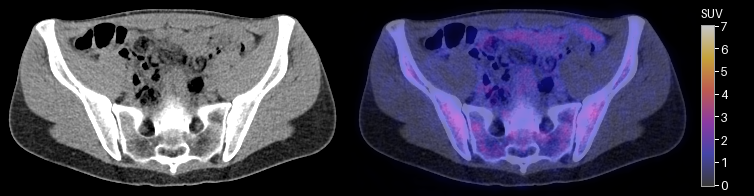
[18F]FDG PET/CT, axial slice; left: CT; right: fused PET/CT.
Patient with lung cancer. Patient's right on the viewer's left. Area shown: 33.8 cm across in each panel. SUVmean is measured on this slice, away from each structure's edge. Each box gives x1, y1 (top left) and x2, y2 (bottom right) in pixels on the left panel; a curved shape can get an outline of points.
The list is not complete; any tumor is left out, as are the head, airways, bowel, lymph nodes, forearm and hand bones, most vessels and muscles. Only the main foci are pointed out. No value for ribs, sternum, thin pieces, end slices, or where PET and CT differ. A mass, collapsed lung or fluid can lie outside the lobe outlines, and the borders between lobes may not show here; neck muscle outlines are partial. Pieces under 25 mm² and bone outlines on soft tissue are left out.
Pelvic level.
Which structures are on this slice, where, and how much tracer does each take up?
On this slice:
- Right iliac artery: x1=127 y1=70 x2=132 y2=77
- Left iliac vein: x1=205 y1=78 x2=215 y2=91
- Right iliac vein: x1=125 y1=78 x2=130 y2=88
- Left deep back muscles: x1=184 y1=163 x2=200 y2=169
- Right deep back muscles: x1=142 y1=161 x2=167 y2=171
- Left gluteus maximus: x1=242 y1=126 x2=290 y2=155; SUVmean 0.4
- Right gluteus maximus: outline 50,126 66,127 87,136 112,160 101,159 80,146 57,140 48,132; SUVmean 0.4
- Left gluteus medius: outline 305,46 310,47 317,61 314,97 303,111 268,123 250,135 251,124 262,106 298,77; SUVmean 0.6
- Right gluteus medius: x1=21 y1=67 x2=93 y2=135; SUVmean 0.6
- Left gluteus minimus: outline 293,32 300,36 301,55 297,74 283,88 268,95 287,69 288,44; SUVmean 0.7
- Right gluteus minimus: outline 37,41 43,46 50,71 73,97 51,88 39,74 36,63; SUVmean 0.7
- Left iliopsoas: x1=210 y1=27 x2=278 y2=95; SUVmean 0.7
- Right iliopsoas: x1=61 y1=43 x2=126 y2=95; SUVmean 0.8
- Left ilium: outline 279,16 294,19 286,47 286,69 278,82 261,96 237,152 225,162 222,156 227,145 225,135 230,104 236,96 254,87 270,66 279,43; SUVmean 1.8
- Right ilium: outline 45,19 53,21 53,34 67,68 85,86 109,99 110,112 117,124 120,159 114,159 102,145 82,99 54,75 47,44 36,29 37,24; SUVmean 1.8
- Sacrum: x1=113 y1=101 x2=229 y2=172; SUVmean 1.7